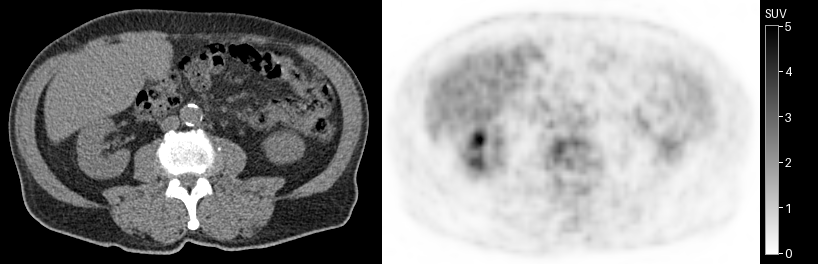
PET/CT with FDG, axial view; CT on the left, PET in inverted gray scale on the right.
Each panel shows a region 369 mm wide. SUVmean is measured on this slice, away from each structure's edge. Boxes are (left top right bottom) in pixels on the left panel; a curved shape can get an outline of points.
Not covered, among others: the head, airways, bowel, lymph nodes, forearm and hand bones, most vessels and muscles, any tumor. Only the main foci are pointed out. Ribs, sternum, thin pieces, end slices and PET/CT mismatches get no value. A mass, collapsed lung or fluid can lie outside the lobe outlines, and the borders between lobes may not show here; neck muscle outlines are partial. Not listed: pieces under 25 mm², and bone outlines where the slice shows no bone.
Abdominal level.
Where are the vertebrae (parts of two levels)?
At (157 129 213 174) and (166 179 179 196) and (197 179 211 193) and outline 197,185 205,189 205,194 194,203 197,227 189,228 191,215 188,208 182,199 172,196 172,192 182,188 191,195 192,189.
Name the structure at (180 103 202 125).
Aorta, SUVmean 1.3.
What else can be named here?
Gallbladder: (149 66 164 77)
Liver: (45 37 171 142); SUVmean 1.7
Left deep back muscles: (198 189 268 236); SUVmean 0.6
Right psoas: (134 142 156 182); SUVmean 0.7
Inferior vena cava: (162 115 179 130)
Right kidney: (77 117 130 178); SUVmean 2.4
Left kidney: (263 134 304 162); SUVmean 1.6
Right deep back muscles: (115 195 185 239); SUVmean 0.6
Left psoas: (217 138 244 176); SUVmean 0.6
Increased uptake in or close to the right kidney lies at (93 135 101 144); peak above SUV 5, the top of the scale.